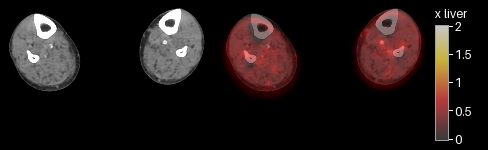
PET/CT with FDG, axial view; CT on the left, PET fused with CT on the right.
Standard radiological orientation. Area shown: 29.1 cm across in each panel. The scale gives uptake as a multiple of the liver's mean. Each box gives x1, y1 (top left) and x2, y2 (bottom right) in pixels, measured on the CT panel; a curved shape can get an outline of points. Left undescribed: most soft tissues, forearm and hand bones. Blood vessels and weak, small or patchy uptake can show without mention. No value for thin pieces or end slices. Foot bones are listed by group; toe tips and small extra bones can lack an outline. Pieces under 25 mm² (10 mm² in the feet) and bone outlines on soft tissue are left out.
Lower legs.
Left fibula: x1=176 y1=46 x2=186 y2=56. Right fibula at x1=27 y1=51 x2=38 y2=62. Left tibia x1=159 y1=9 x2=181 y2=34: mean uptake 0.2 times the liver's. Right tibia, x1=34 y1=14 x2=55 y2=39, mean uptake 0.2 times the liver's.